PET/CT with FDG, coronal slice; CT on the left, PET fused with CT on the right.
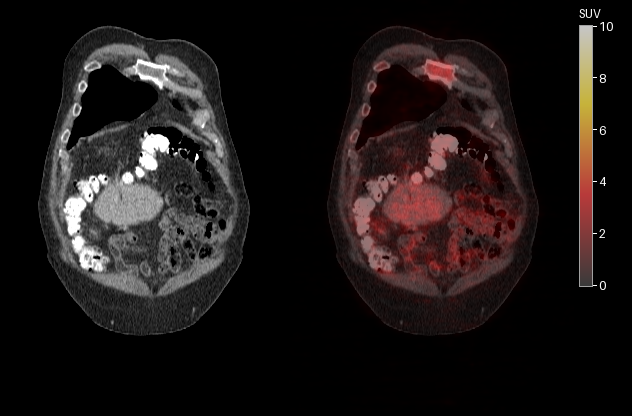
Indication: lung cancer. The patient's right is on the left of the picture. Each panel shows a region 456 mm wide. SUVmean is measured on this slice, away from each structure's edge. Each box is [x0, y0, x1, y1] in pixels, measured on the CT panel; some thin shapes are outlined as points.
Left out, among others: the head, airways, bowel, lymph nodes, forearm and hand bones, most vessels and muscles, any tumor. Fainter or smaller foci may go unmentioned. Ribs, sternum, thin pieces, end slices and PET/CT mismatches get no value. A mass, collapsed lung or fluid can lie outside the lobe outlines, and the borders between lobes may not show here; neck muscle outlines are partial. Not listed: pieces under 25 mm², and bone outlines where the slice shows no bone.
The plane lies in the front part of the trunk.
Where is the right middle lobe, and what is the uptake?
At [70, 82, 156, 141]; SUVmean 0.4.
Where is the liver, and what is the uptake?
At [93, 186, 163, 226]; SUVmean 2.1.
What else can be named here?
Right ribs: [84, 62, 92, 68] and [78, 81, 85, 91] and [72, 103, 80, 117] and [61, 129, 69, 141]
Left upper lobe: [174, 103, 177, 106]
Sternum: [134, 60, 165, 87]
Right lower lobe: [67, 141, 76, 147]
Right upper lobe: [89, 66, 151, 93]; SUVmean 0.3